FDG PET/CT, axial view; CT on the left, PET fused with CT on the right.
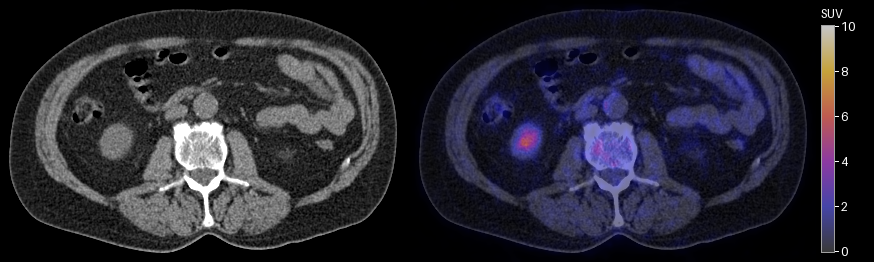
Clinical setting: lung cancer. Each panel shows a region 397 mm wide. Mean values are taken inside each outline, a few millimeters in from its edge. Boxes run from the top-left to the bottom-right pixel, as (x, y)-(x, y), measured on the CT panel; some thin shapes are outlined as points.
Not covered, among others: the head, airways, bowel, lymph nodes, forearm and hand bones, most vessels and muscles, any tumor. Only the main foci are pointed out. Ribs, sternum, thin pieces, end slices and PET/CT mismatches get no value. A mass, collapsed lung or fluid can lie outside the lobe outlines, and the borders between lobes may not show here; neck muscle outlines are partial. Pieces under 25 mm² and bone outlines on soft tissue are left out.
The slice passes through the abdomen.
Structures:
Right kidney: (100, 124)-(131, 159); mean SUV 3.7
Aorta: (192, 93)-(218, 117); mean SUV 1.3
IVC: (165, 104)-(187, 119)
Left paraspinal muscles: (214, 187)-(284, 231); mean SUV 0.6
Right paraspinal muscles: (125, 192)-(201, 232); mean SUV 0.7
Left psoas muscle: (229, 132)-(255, 175); mean SUV 0.9
Right psoas muscle: (145, 138)-(171, 182); mean SUV 0.9
Vertebra: outline (183, 123) (191, 129) (203, 123) (219, 124) (227, 147) (222, 174) (247, 183) (243, 185) (220, 179) (218, 186) (208, 192) (208, 214) (213, 221) (208, 226) (203, 223) (206, 215) (202, 192) (191, 188) (185, 176) (200, 186) (207, 186) (220, 170) (208, 166) (188, 169) (176, 159) (174, 127) and (160, 180)-(182, 189); mean SUV 2.1
Increased uptake in or close to the right kidney lies at (110, 134)-(124, 147); SUV up to 5.8 here.